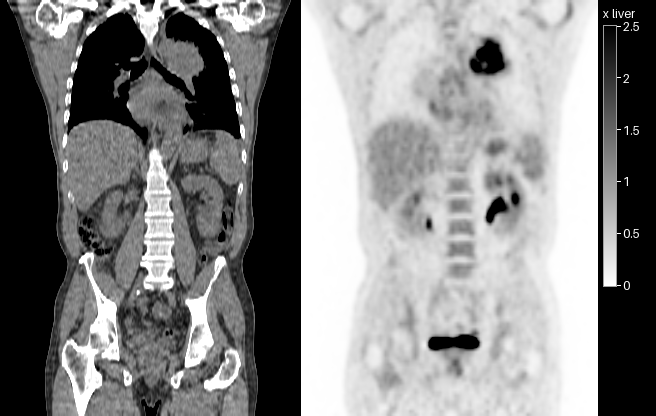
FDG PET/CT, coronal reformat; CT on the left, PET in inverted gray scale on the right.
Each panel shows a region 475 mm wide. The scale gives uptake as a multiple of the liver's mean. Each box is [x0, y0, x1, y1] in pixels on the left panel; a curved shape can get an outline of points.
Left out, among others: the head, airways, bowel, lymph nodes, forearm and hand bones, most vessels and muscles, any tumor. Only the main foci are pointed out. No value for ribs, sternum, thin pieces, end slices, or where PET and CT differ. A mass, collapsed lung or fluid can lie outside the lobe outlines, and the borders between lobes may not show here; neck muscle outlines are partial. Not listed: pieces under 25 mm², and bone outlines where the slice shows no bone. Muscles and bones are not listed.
The plane lies in the middle of the trunk.
Left adrenal gland: [184, 166, 186, 171]. The right adrenal gland is at [132, 163, 139, 177]. Urinary bladder at [128, 341, 136, 346] and [154, 344, 164, 349]. Left kidney [181, 175, 223, 237]: mean uptake 1.2 times the liver's. The right kidney is at [100, 191, 122, 237]. Liver, [68, 122, 137, 212], here 1.0 times the whole liver's mean. The left lower lobe is at [194, 78, 239, 137], mean uptake 0.3 times the liver's. The right lower lobe is at [69, 94, 130, 127], mean uptake 0.4 times the liver's. Right middle lobe at [72, 81, 110, 105]. The left upper lobe is at outline 179,13 188,16 197,25 201,25 210,34 213,34 224,56 224,62 227,66 227,80 211,77 210,66 203,44 195,33 168,33 168,22 172,16 178,16, mean uptake 0.3 times the liver's. The right upper lobe is at [73, 13, 140, 90], mean uptake 0.3 times the liver's. Spleen, [208, 131, 240, 184], mean uptake 1.0 times the liver's. Stomach, [180, 141, 207, 162], mean uptake 1.1 times the liver's. Left atrium [130, 84, 160, 115]: mean uptake 1.0 times the liver's. Aorta, [160, 41, 197, 68] and [161, 119, 182, 159], mean uptake 0.7 times the liver's away from the focus. Right iliac vein: outline 140,272 142,275 142,281 140,282 140,287 134,294 129,306 128,300. Pulmonary artery: [118, 78, 123, 83].
Increased uptake in or close to the urinary bladder lies at [127, 335, 177, 349]; peak above 2.5 times the liver's mean, the top of the scale. On PET there is increased uptake at [185, 197, 206, 221] and [211, 194, 217, 205], in or next to the left kidney (highest among them: peak above 2.5 times the liver's mean, the top of the scale).
An area of increased uptake lies at the edge of the aorta, covering [168, 38, 205, 74]; peak above 2.5 times the liver's mean, the top of the scale.
There is also increased uptake at [126, 219, 129, 227] (peak above 2.5 times the liver's mean, the top of the scale).